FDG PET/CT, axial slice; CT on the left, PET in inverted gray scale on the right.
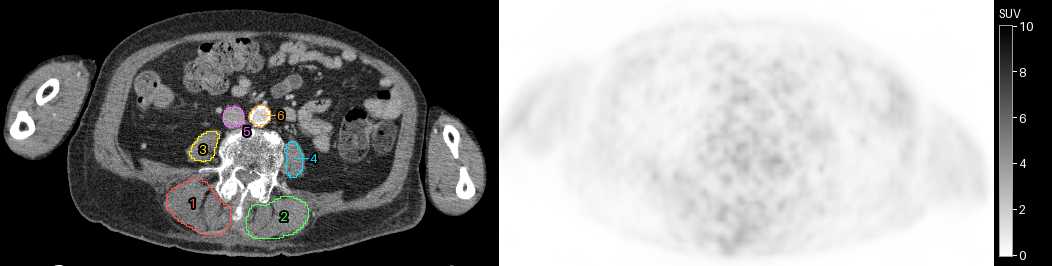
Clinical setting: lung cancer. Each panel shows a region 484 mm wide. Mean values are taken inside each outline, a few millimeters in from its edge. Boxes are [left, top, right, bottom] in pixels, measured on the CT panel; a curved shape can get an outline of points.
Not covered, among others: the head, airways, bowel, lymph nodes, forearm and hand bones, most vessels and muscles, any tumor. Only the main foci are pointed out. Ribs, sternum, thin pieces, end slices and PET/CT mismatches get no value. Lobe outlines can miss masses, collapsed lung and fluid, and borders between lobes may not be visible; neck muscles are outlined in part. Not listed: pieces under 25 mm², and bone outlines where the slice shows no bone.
The slice passes through the abdomen.
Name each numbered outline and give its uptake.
1: right deep back muscles, SUVmean about 1.4
2: left deep back muscles, SUVmean about 1.4
3: right psoas, SUVmean about 1.4
4: left psoas, SUVmean about 1.4
5: inferior vena cava, SUVmean about 1.7
6: aorta, SUVmean about 1.6
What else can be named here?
Vertebrae (parts of two levels): [200, 130, 282, 202] and [223, 182, 236, 197] and [251, 186, 259, 197] and [233, 208, 240, 219]; SUVmean about 1.9